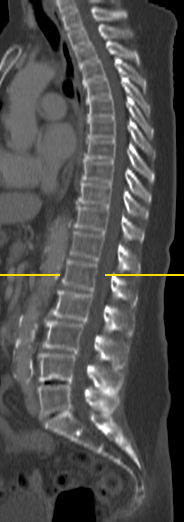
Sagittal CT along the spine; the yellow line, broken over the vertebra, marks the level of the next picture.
The slice is at L1.
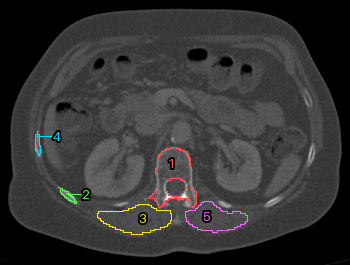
CT, axial slice, bone window.
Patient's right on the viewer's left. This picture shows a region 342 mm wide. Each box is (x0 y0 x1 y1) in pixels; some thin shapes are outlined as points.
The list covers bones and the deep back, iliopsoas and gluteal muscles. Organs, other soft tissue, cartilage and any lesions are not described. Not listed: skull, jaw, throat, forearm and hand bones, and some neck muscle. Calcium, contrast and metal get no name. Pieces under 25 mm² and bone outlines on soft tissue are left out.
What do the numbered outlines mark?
1: L1
2: right rib 11
3: right paraspinal muscles
4: right rib 10
5: left paraspinal muscles
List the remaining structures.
Part of T12: (174 218 179 223)
Left rib 9: (302 88 311 106)
Left rib 10: (308 142 314 166)
Left rib 11: (265 195 282 206)
Left rib 12: (220 201 231 207)
Right rib 12: (114 202 127 206)